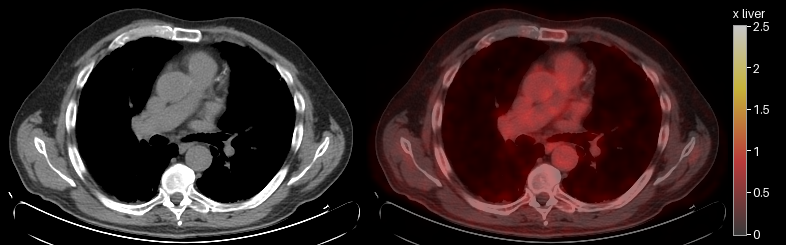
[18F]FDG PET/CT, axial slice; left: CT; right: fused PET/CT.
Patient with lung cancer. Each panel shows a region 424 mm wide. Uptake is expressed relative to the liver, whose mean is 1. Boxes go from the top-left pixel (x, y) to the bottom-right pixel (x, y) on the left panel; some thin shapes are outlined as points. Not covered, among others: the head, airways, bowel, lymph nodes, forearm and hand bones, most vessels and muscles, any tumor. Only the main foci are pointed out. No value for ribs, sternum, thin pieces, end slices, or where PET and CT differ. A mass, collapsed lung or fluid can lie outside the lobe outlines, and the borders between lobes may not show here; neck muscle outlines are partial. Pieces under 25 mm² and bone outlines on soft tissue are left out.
Thoracic level.
Lower lobe of the left lung (198, 145) to (284, 202): about 0.3 x liver. The lower lobe of the right lung is at (85, 144) to (177, 202), about 0.3 x liver. Upper lobe of the left lung, (216, 42) to (294, 155), about 0.2 x liver. The upper lobe of the right lung is at (76, 37) to (179, 158), about 0.2 x liver. The aorta is at (157, 72) to (188, 100) and (185, 145) to (212, 171), about 0.7 x liver. The pulmonary artery is at outline (194, 52) (207, 53) (216, 62) (216, 70) (208, 85) (193, 100) (178, 124) (167, 130) (144, 133) (142, 129) (147, 121) (191, 94) (194, 79) (187, 72) (183, 58) and (228, 148) to (232, 154), about 0.7 x liver. Left paraspinal muscles, (183, 210) to (212, 222), about 0.3 x liver. The right paraspinal muscles are at (147, 209) to (174, 223), about 0.4 x liver. Left scapula: (313, 138) to (328, 161) and (288, 164) to (310, 184). The right scapula is at outline (36, 138) (43, 142) (50, 164) (70, 179) (74, 185) (52, 168) (47, 158) (35, 146). Sternum: (171, 28) to (201, 41). The vertebrae (parts of two levels) are at (162, 165) to (190, 186) and (165, 184) to (190, 204) and (163, 198) to (172, 206) and (192, 204) to (207, 212) and (171, 207) to (184, 217). Right ribs at (77, 65) to (92, 87) and (66, 104) to (75, 130) and (70, 149) to (84, 179) and outline (161, 189) (163, 192) (161, 201) (141, 214) (124, 212) (106, 204) (111, 201) (128, 206) (142, 205) (154, 199). The left ribs are at (277, 67) to (291, 83) and (295, 95) to (304, 111) and (291, 127) to (302, 150) and outline (281, 171) (285, 173) (275, 189) (251, 208) (215, 211) (195, 200) (189, 192) (192, 187) (206, 199) (238, 207) (261, 192).